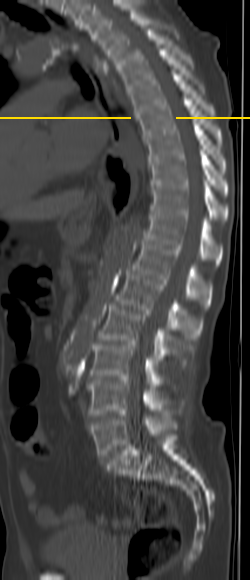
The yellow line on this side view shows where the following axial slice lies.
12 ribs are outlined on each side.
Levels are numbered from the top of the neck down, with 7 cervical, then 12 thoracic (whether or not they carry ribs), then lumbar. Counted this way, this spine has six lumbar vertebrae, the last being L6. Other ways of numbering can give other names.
The slice is at T8.
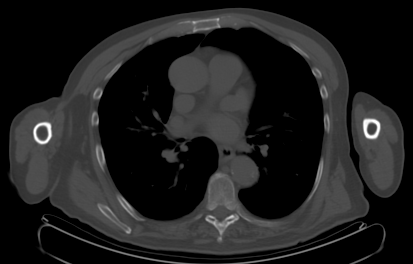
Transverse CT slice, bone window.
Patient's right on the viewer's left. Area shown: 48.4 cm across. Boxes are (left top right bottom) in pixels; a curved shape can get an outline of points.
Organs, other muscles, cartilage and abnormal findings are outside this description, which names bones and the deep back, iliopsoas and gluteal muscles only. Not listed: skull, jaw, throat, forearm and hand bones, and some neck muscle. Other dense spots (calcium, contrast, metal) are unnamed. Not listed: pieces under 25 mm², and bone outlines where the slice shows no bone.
Labeled structures:
T8 vertebra: (208 174 235 210) and outline 234,215 237,216 237,219 231,222 220,234 218,229 205,219 208,216 211,219 222,223 229,220
Part of T9: (224 215 233 221)
Left 4th rib: (291 44 308 57)
Left 5th rib: (313 68 321 78)
Left 6th rib: (320 86 327 99)
Left 7th rib: (324 115 329 132)
Left 8th rib: (312 161 322 194)
Left 9th rib: (237 208 252 220)
Right 4th rib: (105 64 119 79)
Right 5th rib: (93 89 101 100)
Right 6th rib: (92 112 98 126)
Right 7th rib: (96 146 104 171)
Right 8th rib: (118 196 143 220)
Sternum: (191 18 220 31)
Left humerus: (362 117 380 139)
Right humerus: (33 121 52 144)
Right scapula: outline 97,203 105,204 122,223 130,228 130,232 126,232 107,217 99,209
Left deep back muscles: (227 223 258 238)
Right deep back muscles: (186 224 216 239)